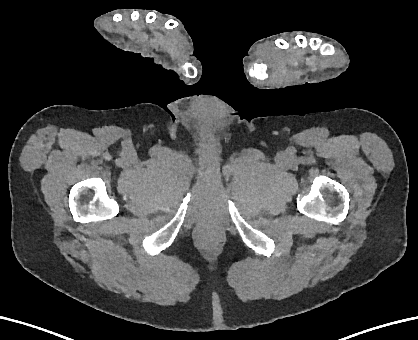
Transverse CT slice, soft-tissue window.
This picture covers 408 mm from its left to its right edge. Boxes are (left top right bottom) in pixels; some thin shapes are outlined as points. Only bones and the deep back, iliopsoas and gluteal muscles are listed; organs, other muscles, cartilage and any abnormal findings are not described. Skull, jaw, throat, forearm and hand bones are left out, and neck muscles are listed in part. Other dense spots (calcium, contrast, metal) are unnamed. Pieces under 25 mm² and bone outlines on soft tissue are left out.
Pelvic level.
| Structure | Location |
|---|---|
| left inferior pubic (ischiopubic) ramus and ischium | outline 228,199 251,228 272,240 270,255 258,253 245,244 228,212 |
| right inferior pubic (ischiopubic) ramus and ischium | outline 187,194 189,201 177,235 163,250 151,255 144,247 145,237 174,218 |
| left femur | (298 175 350 223) |
| right femur | (68 176 118 223) |
| left gluteus maximus | (231 234 358 299) |
| right gluteus maximus | (62 236 193 301) |